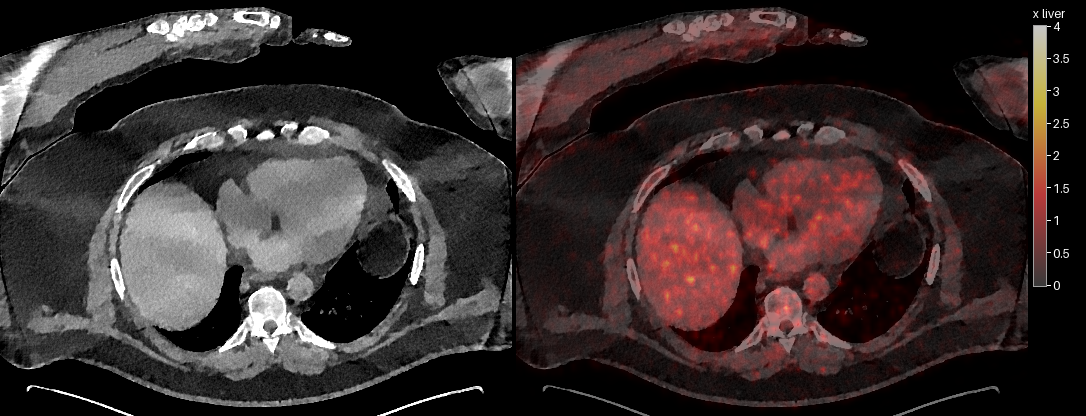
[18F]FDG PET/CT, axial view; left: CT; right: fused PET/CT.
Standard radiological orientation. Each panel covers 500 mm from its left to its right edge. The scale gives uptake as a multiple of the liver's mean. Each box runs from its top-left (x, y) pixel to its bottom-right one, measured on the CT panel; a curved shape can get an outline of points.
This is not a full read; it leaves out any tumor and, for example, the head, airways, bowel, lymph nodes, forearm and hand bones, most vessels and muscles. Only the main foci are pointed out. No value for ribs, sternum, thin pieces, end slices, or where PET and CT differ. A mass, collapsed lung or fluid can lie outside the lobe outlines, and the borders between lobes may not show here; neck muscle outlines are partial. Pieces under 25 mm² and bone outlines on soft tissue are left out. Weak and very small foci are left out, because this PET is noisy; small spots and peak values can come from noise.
Lower chest and upper abdomen.
[{"structure": "liver", "location": "(120, 181) to (226, 330)", "uptake": "here 1.0 times the whole liver's mean"}, {"structure": "left lower lobe", "location": "(302, 245) to (410, 343)", "uptake": "mean uptake 0.2 times the liver's"}, {"structure": "right lower lobe", "location": "outline (233, 267) (243, 270) (238, 284) (240, 310) (234, 332) (217, 346) (206, 350) (184, 349) (167, 338) (163, 331) (183, 333) (194, 330) (206, 320) (221, 298) (227, 271)", "uptake": "mean uptake 0.3 times the liver's"}, {"structure": "right middle lobe", "location": "outline (202, 152) (206, 155) (187, 160) (169, 174) (143, 186) (150, 176) (171, 164) (179, 156)"}, {"structure": "left upper lobe", "location": "(388, 181) to (398, 207)"}, {"structure": "myocardium", "location": "outline (338, 159) (350, 160) (362, 172) (367, 183) (367, 205) (356, 231) (339, 253) (327, 259) (312, 259) (309, 252) (330, 245) (351, 218) (358, 201) (354, 174) (348, 168) (337, 168) (324, 176) (290, 217) (285, 230) (280, 224) (280, 212) (306, 177)", "uptake": "mean uptake 0.6 times the liver's"}, {"structure": "left atrium", "location": "(252, 231) to (307, 268)", "uptake": "mean uptake 0.8 times the liver's"}, {"structure": "right atrium", "location": "(217, 186) to (271, 248)", "uptake": "mean uptake 0.9 times the liver's"}, {"structure": "left ventricle", "location": "(286, 169) to (357, 253)", "uptake": "mean uptake 0.9 times the liver's"}, {"structure": "right ventricle", "location": "(248, 157) to (333, 215)", "uptake": "mean uptake 0.8 times the liver's"}, {"structure": "aorta", "location": "(287, 273) to (314, 301)", "uptake": "mean uptake 0.9 times the liver's"}, {"structure": "left deep back muscles", "location": "(277, 339) to (323, 365)", "uptake": "mean uptake 0.3 times the liver's"}, {"structure": "right deep back muscles", "location": "(223, 342) to (268, 367)", "uptake": "mean uptake 0.5 times the liver's"}, {"structure": "vertebrae (parts of two levels)", "location": "(245, 287) to (300, 344) and (265, 339) to (277, 352)", "uptake": "mean uptake 0.8 times the liver's"}, {"structure": "right ribs", "location": "outline (147, 166) (151, 166) (150, 173) (134, 189) (122, 210) (117, 213) (118, 202) (127, 182) and (112, 260) to (123, 299) and outline (248, 317) (251, 321) (251, 327) (242, 342) (218, 352)"}, {"structure": "left ribs", "location": "outline (383, 162) (391, 163) (404, 174) (413, 189) (416, 200) (413, 204) and (409, 246) to (422, 285) and outline (288, 313) (295, 322) (330, 345) (316, 344) (302, 339) (288, 323)"}]